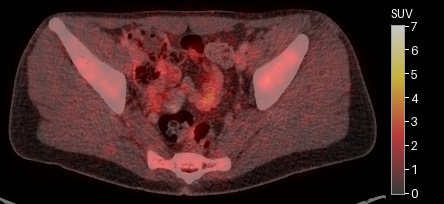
18F-FDG PET/CT, axial slice; PET fused with CT.
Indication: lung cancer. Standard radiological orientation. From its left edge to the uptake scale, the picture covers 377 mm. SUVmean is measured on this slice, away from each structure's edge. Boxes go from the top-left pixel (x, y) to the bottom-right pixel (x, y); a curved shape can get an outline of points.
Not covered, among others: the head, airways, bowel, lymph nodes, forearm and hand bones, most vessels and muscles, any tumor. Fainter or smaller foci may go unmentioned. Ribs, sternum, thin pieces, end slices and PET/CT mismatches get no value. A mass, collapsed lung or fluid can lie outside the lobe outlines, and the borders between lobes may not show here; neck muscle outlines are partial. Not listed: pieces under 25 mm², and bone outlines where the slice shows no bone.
Pelvic level.
Structures:
- Left external iliac artery: (240, 42) to (248, 50)
- Right external iliac artery: (121, 39) to (128, 45)
- Left external iliac vein: (235, 48) to (246, 70)
- Right external iliac vein: (129, 46) to (139, 61)
- Left gluteus maximus: (233, 103) to (346, 172); SUVmean 0.7
- Right gluteus maximus: (38, 117) to (148, 175); SUVmean 0.8
- Left gluteus medius: (281, 34) to (345, 116); SUVmean 0.9
- Right gluteus medius: (29, 48) to (108, 124); SUVmean 0.8
- Left gluteus minimus: outline (317, 36) (323, 37) (323, 45) (314, 73) (302, 92) (287, 98) (306, 58) (310, 40); SUVmean 1.0
- Right gluteus minimus: outline (50, 33) (105, 105) (99, 105) (84, 95) (61, 75) (47, 52) (46, 37); SUVmean 0.8
- Left iliopsoas: (247, 16) to (305, 65); SUVmean 1.0
- Right iliopsoas: (69, 20) to (129, 70); SUVmean 0.9
- Left ilium: (253, 34) to (308, 108); SUVmean 1.7
- Right ilium: outline (55, 17) (96, 59) (122, 74) (125, 79) (122, 112) (115, 112) (79, 72) (63, 40) (50, 28) (49, 22); SUVmean 1.5
- Sacrum: (147, 151) to (229, 182); SUVmean 1.9